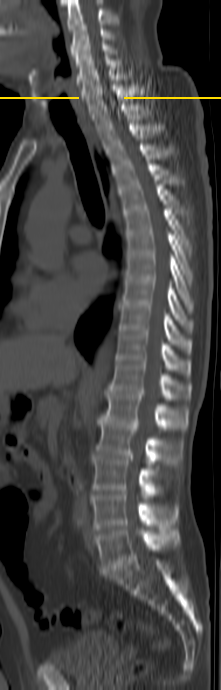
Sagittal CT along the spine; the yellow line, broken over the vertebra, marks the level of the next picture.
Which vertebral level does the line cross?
The line crosses the C7 vertebral body.
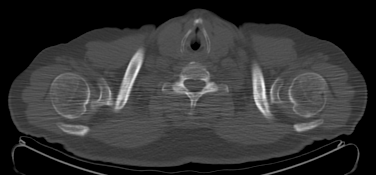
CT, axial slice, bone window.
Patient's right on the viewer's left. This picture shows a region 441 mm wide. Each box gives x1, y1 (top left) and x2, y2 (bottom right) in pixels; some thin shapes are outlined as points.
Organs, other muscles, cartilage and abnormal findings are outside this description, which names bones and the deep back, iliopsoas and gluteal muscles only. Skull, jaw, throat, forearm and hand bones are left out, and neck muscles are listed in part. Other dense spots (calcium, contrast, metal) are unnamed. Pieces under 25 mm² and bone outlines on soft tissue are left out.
C7 vertebra at x1=171 y1=65 x2=217 y2=107. Part of T1: x1=162 y1=83 x2=173 y2=93 and x1=216 y1=84 x2=228 y2=94. Left clavicle at x1=253 y1=68 x2=273 y2=120. Right clavicle at outline 138,50 142,51 142,58 129,95 121,109 114,112 111,107 129,63. The left humerus is at x1=287 y1=73 x2=326 y2=117. Right humerus at x1=51 y1=73 x2=91 y2=118. The left scapula is at x1=269 y1=79 x2=283 y2=104 and x1=294 y1=119 x2=321 y2=130. The right scapula is at x1=87 y1=80 x2=113 y2=111 and x1=58 y1=122 x2=88 y2=134. Left deep back muscles (part) at x1=199 y1=97 x2=218 y2=120. Right deep back muscles (part) at x1=163 y1=96 x2=184 y2=116.